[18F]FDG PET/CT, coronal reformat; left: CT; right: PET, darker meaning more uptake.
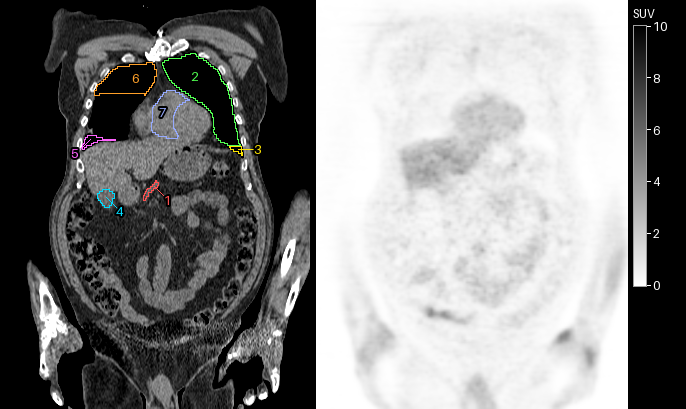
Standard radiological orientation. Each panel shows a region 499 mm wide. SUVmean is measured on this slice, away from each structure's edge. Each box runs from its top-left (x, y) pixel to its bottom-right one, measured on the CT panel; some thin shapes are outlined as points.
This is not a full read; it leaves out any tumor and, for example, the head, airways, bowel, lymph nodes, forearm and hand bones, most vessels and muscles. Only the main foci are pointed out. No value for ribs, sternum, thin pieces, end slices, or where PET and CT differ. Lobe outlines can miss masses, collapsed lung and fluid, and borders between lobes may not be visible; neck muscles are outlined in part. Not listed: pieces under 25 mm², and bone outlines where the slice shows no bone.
The plane lies in the middle of the trunk.
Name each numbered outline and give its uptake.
1: pancreas
2: left upper lobe, SUVmean 0.4
3: left lower lobe
4: gallbladder, SUVmean 0.6
5: right lower lobe
6: right upper lobe, SUVmean 0.4
7: right ventricle, SUVmean 2.1
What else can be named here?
Liver: (83, 137) to (181, 194); SUVmean 2.8
Right middle lobe: (89, 94) to (143, 138); SUVmean 0.5
Stomach: (163, 144) to (210, 181) and (119, 189) to (128, 202); SUVmean 1.0
Myocardium: (174, 101) to (212, 142); SUVmean 1.8
Right atrium: (132, 98) to (151, 134); SUVmean 1.7
Left ventricle: (183, 107) to (206, 136); SUVmean 2.0
Portal and splenic vein: (127, 165) to (130, 168)
Sternum: (146, 36) to (170, 61)
Right ribs: (121, 54) to (128, 61) and (100, 69) to (107, 76) and (90, 83) to (95, 91) and (85, 99) to (91, 108) and (82, 116) to (86, 127) and (77, 139) to (81, 149) and (76, 159) to (82, 170) and (77, 184) to (79, 187)
Left ribs: (181, 39) to (187, 50) and (199, 53) to (208, 57) and (218, 66) to (224, 74) and (227, 83) to (231, 89) and (232, 99) to (237, 106) and (235, 114) to (241, 123) and (241, 137) to (245, 145) and (242, 159) to (246, 168) and (247, 184) to (250, 188)
A focus of increased uptake lies in or next to an elbow, forearm or hand, at (244, 332) to (251, 340); peak SUV 4.6 in this picture.
Further areas of uptake in the abdomen or pelvis: (113, 310) to (116, 314); peak SUV 4.4 in this picture.